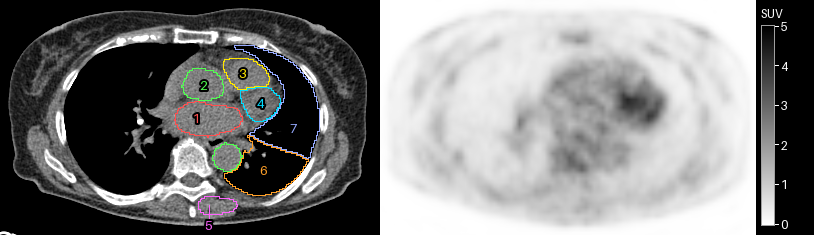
[18F]FDG PET/CT, axial slice; CT on the left, PET in inverted gray scale on the right.
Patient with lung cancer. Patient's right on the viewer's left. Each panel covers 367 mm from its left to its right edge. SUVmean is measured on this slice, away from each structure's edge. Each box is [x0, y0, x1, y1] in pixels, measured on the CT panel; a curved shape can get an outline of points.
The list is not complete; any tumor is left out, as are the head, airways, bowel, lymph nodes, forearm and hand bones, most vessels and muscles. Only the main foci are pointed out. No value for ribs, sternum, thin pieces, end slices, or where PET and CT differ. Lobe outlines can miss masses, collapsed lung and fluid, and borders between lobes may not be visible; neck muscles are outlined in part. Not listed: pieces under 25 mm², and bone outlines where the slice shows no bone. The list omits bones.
The slice passes through the chest.
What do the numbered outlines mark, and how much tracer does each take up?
1: left atrium, mean SUV 1.9
2: aorta, mean SUV 1.9
3: right ventricle, mean SUV 1.8
4: heart muscle, mean SUV 3.5
5: left paraspinal muscles, mean SUV 1.3
6: lower lobe of the left lung, mean SUV 0.9
7: upper lobe of the left lung, mean SUV 0.6
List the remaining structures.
Lower lobe of the right lung: [70, 128, 177, 194]; mean SUV 0.8
Middle lobe of the right lung: [64, 70, 169, 144]; mean SUV 0.6
Upper lobe of the right lung: outline 132,44 194,44 197,47 193,54 159,77 124,75 90,86 79,100 71,102 67,114 64,111 67,95 87,62 107,50; mean SUV 0.4
Right atrium: [166, 64, 186, 94]; mean SUV 1.8
Right paraspinal muscles: [152, 196, 186, 215]; mean SUV 1.2